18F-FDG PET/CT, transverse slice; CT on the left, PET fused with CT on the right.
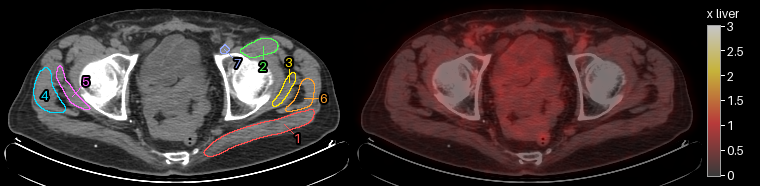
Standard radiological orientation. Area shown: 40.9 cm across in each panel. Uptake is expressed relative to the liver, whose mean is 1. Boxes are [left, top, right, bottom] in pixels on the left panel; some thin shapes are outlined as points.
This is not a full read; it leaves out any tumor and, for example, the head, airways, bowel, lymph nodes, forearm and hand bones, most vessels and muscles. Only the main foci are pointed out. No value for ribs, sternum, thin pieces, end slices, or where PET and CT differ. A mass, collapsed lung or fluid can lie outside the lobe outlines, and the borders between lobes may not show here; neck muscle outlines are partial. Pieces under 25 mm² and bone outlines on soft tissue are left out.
The slice passes through the pelvis.
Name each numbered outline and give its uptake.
1: left gluteus maximus, about 0.3 x liver
2: left iliopsoas muscle, about 0.4 x liver
3: left gluteus minimus
4: right gluteus medius, about 0.3 x liver
5: right gluteus minimus
6: left gluteus medius
7: left external iliac or femoral vein
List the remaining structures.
Bladder: [179, 67, 188, 72]
Left external iliac or femoral artery: [225, 39, 233, 47]
Right external iliac or femoral artery: [111, 39, 118, 47]
Right external iliac or femoral vein: [118, 45, 127, 53]
Right gluteus maximus: outline 42,111 123,134 144,147 151,154 152,160 143,160 97,139 53,130 43,121; about 0.3 x liver
Right iliopsoas muscle: [72, 36, 110, 56]; about 0.4 x liver
Left iliac bone and acetabulum: [216, 53, 269, 119]; about 0.2 x liver
Right iliac bone and acetabulum: [84, 53, 136, 119]; about 0.3 x liver
Coccyx or lowest sacrum: [163, 152, 188, 163] and [193, 149, 197, 153]
Left femur: [232, 61, 272, 99]; about 0.1 x liver
Right femur: [79, 60, 116, 96]; about 0.2 x liver